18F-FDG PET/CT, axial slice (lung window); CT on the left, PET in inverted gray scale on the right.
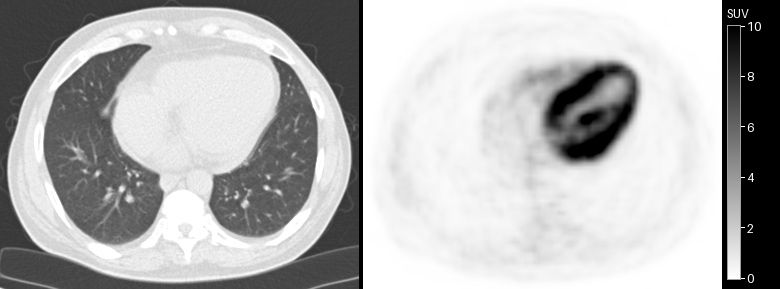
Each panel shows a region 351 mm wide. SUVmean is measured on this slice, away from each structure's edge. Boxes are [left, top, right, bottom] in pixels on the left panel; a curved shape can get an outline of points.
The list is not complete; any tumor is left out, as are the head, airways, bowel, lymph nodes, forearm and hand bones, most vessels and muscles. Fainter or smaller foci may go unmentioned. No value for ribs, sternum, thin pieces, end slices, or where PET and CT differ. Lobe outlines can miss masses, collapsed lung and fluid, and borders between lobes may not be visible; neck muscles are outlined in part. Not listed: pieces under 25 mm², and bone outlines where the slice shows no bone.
Thoracic level.
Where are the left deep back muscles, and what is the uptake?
At [192, 244, 244, 264]; SUVmean 0.8.
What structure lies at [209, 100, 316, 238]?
Left lower lobe, SUVmean 0.4.
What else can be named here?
Vertebrae (parts of two levels): [165, 191, 205, 235] and [171, 234, 205, 258]
Right ribs: outline 82,51 81,59 84,61 58,86 49,90 66,63 73,55 and [35, 123, 42, 162] and [46, 183, 70, 227] and [143, 219, 166, 246] and [91, 245, 121, 258]
Right ventricle: [151, 54, 247, 110]; SUVmean 3.3
Right deep back muscles: [132, 244, 182, 266]; SUVmean 1.0
Left ribs: [265, 40, 293, 64] and [311, 93, 324, 118] and [316, 151, 322, 181] and outline 305,211 308,213 304,221 290,235 276,244 266,244 281,236 286,225 294,217 and outline 207,216 224,234 241,242 244,246 220,242 205,226 204,222
Right lower lobe: [43, 116, 162, 244]; SUVmean 0.4
Left ventricle: [185, 68, 268, 149]; SUVmean 6.4
Aorta: [186, 170, 211, 193]; SUVmean 0.6
Right atrium: [117, 86, 168, 155]; SUVmean 1.3
Left atrium: [162, 136, 199, 164]
Left upper lobe: [271, 56, 308, 110]; SUVmean 0.4
Myocardium: outline 248,60 262,63 272,71 276,85 272,110 247,152 235,158 212,158 203,150 236,142 256,119 268,96 269,80 265,71 248,67 237,73 190,117 184,130 179,124 180,108 223,74; above SUV 10, the top of the scale
Right middle lobe: [45, 43, 150, 133]; SUVmean 0.3